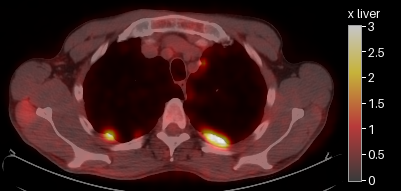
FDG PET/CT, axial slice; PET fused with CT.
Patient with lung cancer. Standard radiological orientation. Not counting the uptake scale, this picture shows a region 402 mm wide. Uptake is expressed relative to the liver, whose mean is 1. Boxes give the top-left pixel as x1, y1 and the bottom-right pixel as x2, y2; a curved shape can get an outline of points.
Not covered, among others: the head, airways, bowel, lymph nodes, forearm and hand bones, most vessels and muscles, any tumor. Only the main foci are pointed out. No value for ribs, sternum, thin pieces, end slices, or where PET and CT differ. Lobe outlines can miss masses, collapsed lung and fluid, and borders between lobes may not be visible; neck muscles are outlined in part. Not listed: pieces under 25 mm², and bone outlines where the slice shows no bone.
Thoracic level.
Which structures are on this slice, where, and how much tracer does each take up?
On this slice:
Left upper lobe: x1=184 y1=43 x2=266 y2=142; mean uptake 0.2 times the liver's
Right upper lobe: x1=83 y1=39 x2=182 y2=141; mean uptake 0.2 times the liver's
Left deep back muscles: x1=176 y1=142 x2=200 y2=161; mean uptake 0.5 times the liver's
Right deep back muscles: x1=142 y1=140 x2=168 y2=161; mean uptake 0.4 times the liver's
Left clavicle: x1=198 y1=40 x2=206 y2=43
Left scapula: outline 293,108 301,109 303,111 303,114 292,124 288,132 268,151 267,158 272,166 270,168 265,168 256,163 245,162 235,167 242,156 252,155 261,152 287,131 291,122
Right scapula: outline 45,107 51,109 53,124 62,136 83,149 106,154 109,162 86,159 77,166 69,166 68,163 74,155 71,147 56,133 51,123 36,112 38,108
Sternum: x1=146 y1=14 x2=205 y2=35
Vertebra: x1=162 y1=101 x2=185 y2=128 and x1=157 y1=132 x2=188 y2=153; mean uptake 0.8 times the liver's
Right ribs: x1=118 y1=33 x2=125 y2=41 and x1=91 y1=43 x2=106 y2=62 and x1=75 y1=86 x2=82 y2=101 and x1=80 y1=117 x2=92 y2=134 and x1=112 y1=138 x2=140 y2=150
Left ribs: x1=220 y1=32 x2=228 y2=40 and x1=246 y1=45 x2=261 y2=66 and x1=267 y1=89 x2=274 y2=105 and x1=253 y1=122 x2=267 y2=139 and x1=203 y1=145 x2=230 y2=154
A focus of increased uptake lies in the chest, left of the midline, next to the left upper lobe and a left rib, at x1=202 y1=129 x2=229 y2=148; peak over 3 x liver, where the scale ends. A focus of increased uptake lies in the right lung field, in or next to the right upper lobe, at x1=103 y1=130 x2=115 y2=140; peak uptake 2.8 times the liver's mean.